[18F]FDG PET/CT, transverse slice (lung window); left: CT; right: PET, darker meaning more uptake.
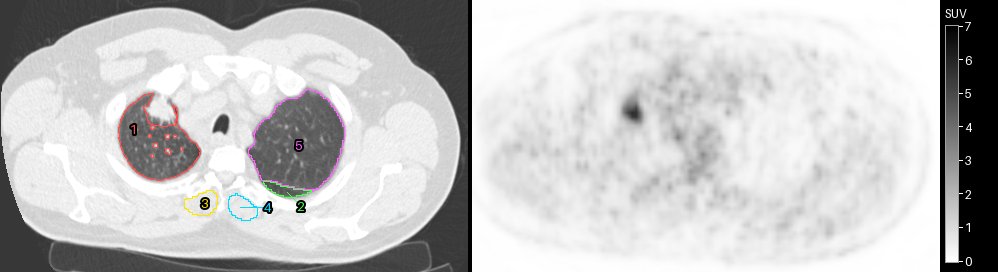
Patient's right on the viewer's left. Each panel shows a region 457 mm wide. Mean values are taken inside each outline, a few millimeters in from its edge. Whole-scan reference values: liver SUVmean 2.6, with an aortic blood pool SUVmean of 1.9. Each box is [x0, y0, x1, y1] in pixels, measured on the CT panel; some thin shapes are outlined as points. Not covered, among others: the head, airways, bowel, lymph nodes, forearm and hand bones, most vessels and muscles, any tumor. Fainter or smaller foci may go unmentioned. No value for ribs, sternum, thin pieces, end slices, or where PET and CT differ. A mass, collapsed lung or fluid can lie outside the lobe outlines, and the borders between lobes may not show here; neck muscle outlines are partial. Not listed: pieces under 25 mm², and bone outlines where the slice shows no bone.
Lower neck and top of the chest.
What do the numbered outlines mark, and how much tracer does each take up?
1: upper lobe of the right lung, mean SUV 0.8, well below the liver
2: lower lobe of the left lung
3: right paraspinal muscles, mean SUV 0.8
4: left paraspinal muscles, mean SUV 0.9
5: upper lobe of the left lung, mean SUV 0.4, well below the liver
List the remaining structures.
Left clavicle: [251, 73, 270, 93]; mean SUV 1.8
Right clavicle: [190, 69, 208, 89]
Left scapula: outline 396,163 401,166 400,170 384,176 379,194 357,221 358,227 366,232 363,236 352,238 339,224 306,227 312,217 343,219 355,214 378,190 382,167; mean SUV 1.1
Right scapula: outline 47,143 62,144 67,148 70,168 80,182 88,187 102,188 117,197 89,193 83,198 88,220 71,217 77,197 61,160 44,150; mean SUV 1.1
Sternum: [205, 56, 265, 77]
Vertebrae (parts of two levels): [209, 146, 243, 172] and [204, 173, 220, 186] and [234, 178, 243, 186] and [188, 182, 208, 197] and [243, 187, 262, 203] and [218, 193, 223, 211]; mean SUV 2.1
Right ribs: [147, 66, 190, 96] and [106, 95, 125, 121] and outline 109,156 135,178 151,184 165,186 194,176 183,191 154,194 129,183 112,165
Left ribs: [275, 68, 305, 95] and [331, 86, 351, 121] and outline 351,164 342,186 314,205 281,208 265,200 257,187 292,203 307,204
There is a focus of increased uptake in the chest, right of the midline, next to the upper lobe of the right lung (SUV up to 5.7 here), at [152, 103, 168, 121].